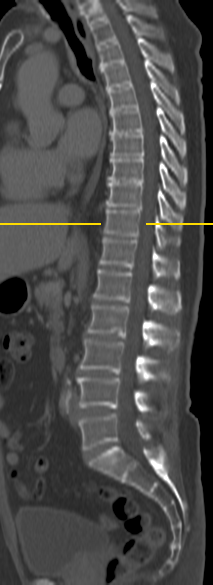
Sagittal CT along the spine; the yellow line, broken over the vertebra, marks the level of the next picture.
The line runs through the body of T11.
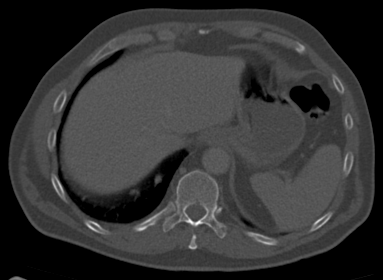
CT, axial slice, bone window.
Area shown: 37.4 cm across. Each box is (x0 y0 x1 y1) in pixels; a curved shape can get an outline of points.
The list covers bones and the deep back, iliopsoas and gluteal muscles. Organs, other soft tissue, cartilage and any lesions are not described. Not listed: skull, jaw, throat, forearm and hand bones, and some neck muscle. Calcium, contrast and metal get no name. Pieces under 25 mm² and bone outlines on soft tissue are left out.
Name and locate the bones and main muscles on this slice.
| Structure | Location |
|---|---|
| part of T10 | (190 234 196 249) |
| T11 vertebra | (163 170 226 236) |
| left deep back muscles | (199 231 262 256) |
| right deep back muscles | (123 227 189 249) |
| right ribs | (90 45 113 64) and (53 91 65 112) and (48 130 55 150) and (51 174 65 201) and (133 203 174 231) and (85 220 110 233) |
| left ribs | (333 76 343 93) and (345 114 352 129) and (344 153 352 176) and (308 213 330 232) and (245 231 276 244) |